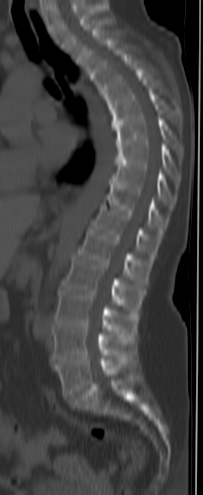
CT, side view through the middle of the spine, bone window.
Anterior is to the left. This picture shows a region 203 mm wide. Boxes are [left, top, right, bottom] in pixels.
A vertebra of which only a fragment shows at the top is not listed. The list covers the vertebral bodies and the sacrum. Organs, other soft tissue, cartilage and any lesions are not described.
The vertebral bodies shown are:
C7: [40, 0, 55, 9] (cut by the top edge)
T1: [46, 13, 60, 26]
T2: [55, 29, 70, 45]
T3: [70, 44, 86, 59]
T4: [84, 54, 100, 74]
T5: [94, 68, 116, 89]
T6: [104, 83, 129, 104]
T7: [111, 100, 141, 120]
T8: [117, 125, 147, 140]
T9: [121, 145, 148, 164]
T10: [114, 168, 145, 186]
T11: [109, 185, 139, 209]
T12: [94, 209, 126, 235]
L1: [81, 233, 114, 260]
L2: [66, 263, 99, 289]
L3: [56, 295, 92, 324]
L4: [54, 330, 86, 359]
L5: [59, 360, 91, 394]
Sacrum and coccyx: [74, 380, 168, 479]